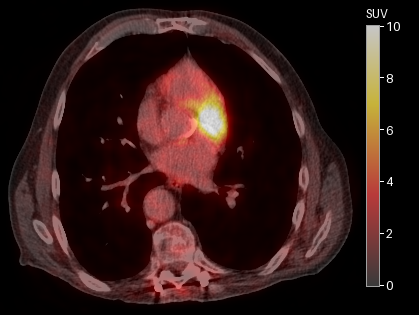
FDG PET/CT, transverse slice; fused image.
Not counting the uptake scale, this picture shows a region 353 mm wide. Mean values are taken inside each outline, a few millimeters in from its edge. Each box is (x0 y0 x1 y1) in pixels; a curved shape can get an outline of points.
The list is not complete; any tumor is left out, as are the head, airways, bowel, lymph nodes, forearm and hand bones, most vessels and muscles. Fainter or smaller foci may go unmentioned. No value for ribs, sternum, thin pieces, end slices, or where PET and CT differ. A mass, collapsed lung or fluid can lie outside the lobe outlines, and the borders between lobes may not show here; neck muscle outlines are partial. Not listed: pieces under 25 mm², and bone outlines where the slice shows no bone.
Chest.
Outlined structures:
- Lower lobe of the left lung: (182 173 297 268); mean SUV 0.5
- Lower lobe of the right lung: (58 155 163 280); mean SUV 0.7
- Middle lobe of the right lung: (56 44 167 161); mean SUV 0.5
- Upper lobe of the left lung: (188 36 300 180); mean SUV 0.5
- Upper lobe of the right lung: (113 31 186 66); mean SUV 0.4
- Heart muscle: (198 98 226 132); peak above the display maximum of SUV 10
- Left atrium: (154 135 215 177); mean SUV 2.6
- Right atrium: (133 93 160 141); mean SUV 2.1
- Right ventricle: (159 59 217 109); mean SUV 3.0
- Aorta: (144 188 173 220) and (161 108 187 134); mean SUV 2.3
- Right paraspinal muscles: (138 290 155 301)
- Left scapula: outline 327,213 330,214 329,229 313,253 306,256
- Right scapula: (33 220 52 243)
- Sternum: (156 18 193 32)
- Vertebrae (parts of three levels): (154 222 193 261) and (158 256 173 263) and (184 264 198 274) and (185 272 197 280) and (162 272 170 275) and (168 275 177 284) and (181 276 186 282) and (173 278 183 286); mean SUV 2.1
- Right ribs: (85 42 101 58) and (54 93 64 127) and (53 172 60 198) and (53 216 69 257) and (79 273 109 291)
- Left ribs: (253 55 280 83) and (293 112 303 137) and (299 167 307 191) and (293 202 303 229) and (259 245 287 274)